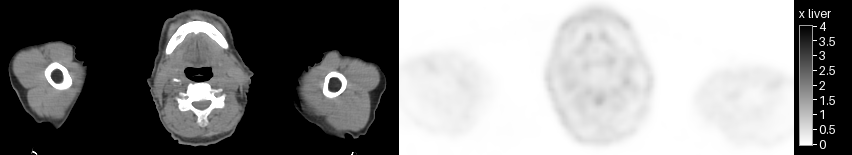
18F-FDG PET/CT, transverse slice; left: CT; right: PET, darker meaning more uptake.
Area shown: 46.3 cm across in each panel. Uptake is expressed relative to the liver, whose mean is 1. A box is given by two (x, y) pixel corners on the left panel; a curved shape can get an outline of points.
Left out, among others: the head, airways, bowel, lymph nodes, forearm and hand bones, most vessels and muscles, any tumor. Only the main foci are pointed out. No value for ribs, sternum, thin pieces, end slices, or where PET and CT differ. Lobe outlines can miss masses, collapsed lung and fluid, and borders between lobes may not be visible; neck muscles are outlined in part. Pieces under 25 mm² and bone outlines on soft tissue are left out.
Level of the middle cervical spine.
Left humerus (323, 72)-(346, 97): mean uptake 0.3 times the liver's. The right humerus is at (45, 63)-(70, 89), mean uptake 0.3 times the liver's. Cervical vertebra: (176, 84)-(224, 125).